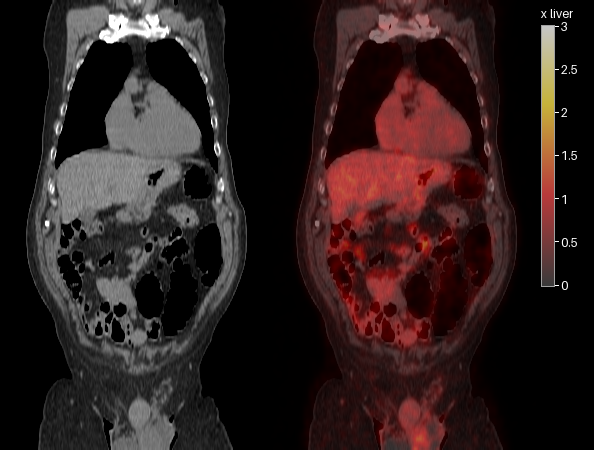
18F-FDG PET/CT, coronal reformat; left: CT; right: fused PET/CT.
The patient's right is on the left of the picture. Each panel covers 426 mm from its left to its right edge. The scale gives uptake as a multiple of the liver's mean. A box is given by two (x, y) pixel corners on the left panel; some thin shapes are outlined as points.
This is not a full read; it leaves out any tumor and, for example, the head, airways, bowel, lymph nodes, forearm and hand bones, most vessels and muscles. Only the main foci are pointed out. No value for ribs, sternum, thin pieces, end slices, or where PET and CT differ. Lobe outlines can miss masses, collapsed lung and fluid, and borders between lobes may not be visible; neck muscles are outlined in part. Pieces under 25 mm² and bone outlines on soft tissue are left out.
The plane lies in the front part of the trunk.
| Structure | Location | Uptake |
|---|---|---|
| gallbladder | (78, 206)-(95, 221) | mean uptake 0.8 times the liver's |
| liver | (57, 153)-(165, 224) | mean uptake on this slice 1.0 times the whole liver's mean |
| right lower lobe | (56, 159)-(61, 165) | - |
| right middle lobe | (56, 97)-(113, 158) | mean uptake 0.1 times the liver's |
| left upper lobe | outline (160, 41) (175, 41) (176, 44) (179, 44) (181, 49) (187, 53) (188, 58) (191, 59) (200, 75) (205, 99) (208, 103) (208, 115) (212, 128) (212, 149) (217, 159) (217, 168) (212, 165) (211, 159) (206, 155) (204, 144) (202, 143) (202, 128) (198, 119) (192, 115) (188, 106) (181, 99) (171, 93) (165, 83) (161, 83) (160, 80) (156, 80) (153, 77) (147, 61) (147, 47) (149, 44) (159, 44) | mean uptake 0.1 times the liver's |
| right upper lobe | (70, 41)-(131, 99) | mean uptake 0.1 times the liver's |
| stomach | (116, 159)-(181, 221) | mean uptake 0.9 times the liver's |
| myocardium | (157, 106)-(201, 152) | mean uptake 0.6 times the liver's |
| right atrium | (105, 94)-(136, 149) | mean uptake 0.8 times the liver's |
| left ventricle | (170, 116)-(196, 149) | mean uptake 0.7 times the liver's |
| right ventricle | (129, 91)-(177, 158) | mean uptake 0.8 times the liver's |
| aorta | (125, 75)-(138, 93) | - |
| pulmonary artery | (147, 81)-(163, 90) | - |
| left clavicle | (145, 16)-(157, 27) | - |
| right clavicle | (109, 16)-(124, 30) | mean uptake 0.4 times the liver's |
| sternum | (117, 19)-(153, 40) | - |
| right ribs | (87, 41)-(91, 49) and (77, 59)-(83, 68) and (67, 78)-(73, 90) and (61, 103)-(66, 115) and (56, 125)-(61, 133) and (51, 147)-(55, 158) and (48, 181)-(51, 186) | - |
| left ribs | (176, 37)-(182, 46) and (190, 53)-(195, 61) and (201, 75)-(206, 83) and (207, 97)-(212, 105) and (211, 119)-(216, 127) and (214, 144)-(220, 155) | - |